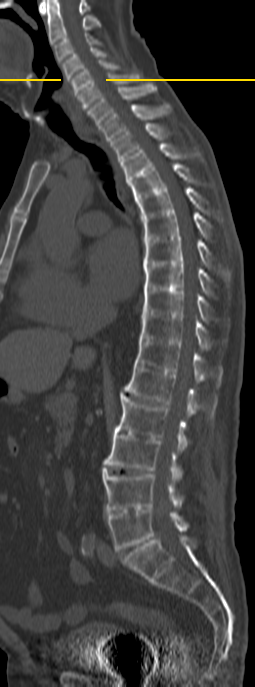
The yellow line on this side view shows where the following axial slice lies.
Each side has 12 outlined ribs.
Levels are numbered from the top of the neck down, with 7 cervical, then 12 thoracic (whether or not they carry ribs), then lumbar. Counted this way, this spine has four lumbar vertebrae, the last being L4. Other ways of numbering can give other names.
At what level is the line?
The line crosses the C5 vertebral body.
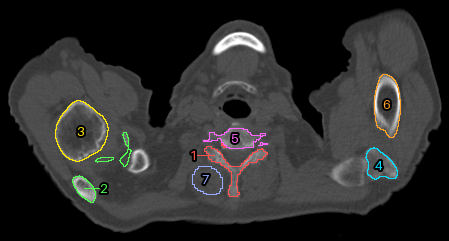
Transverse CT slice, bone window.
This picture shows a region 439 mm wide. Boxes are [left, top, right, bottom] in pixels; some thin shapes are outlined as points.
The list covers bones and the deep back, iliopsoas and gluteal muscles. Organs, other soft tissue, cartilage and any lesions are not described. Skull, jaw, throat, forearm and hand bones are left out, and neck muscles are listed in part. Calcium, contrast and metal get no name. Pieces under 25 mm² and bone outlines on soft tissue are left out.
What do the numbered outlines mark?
1: C6
2: right scapula
3: right humerus
4: left scapula
5: C5
6: left humerus
7: right paraspinal muscles (part)
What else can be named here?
Left clavicle: [328, 158, 367, 184]
Right clavicle: [125, 149, 149, 173]
Left paraspinal muscles (part): [241, 166, 271, 196]